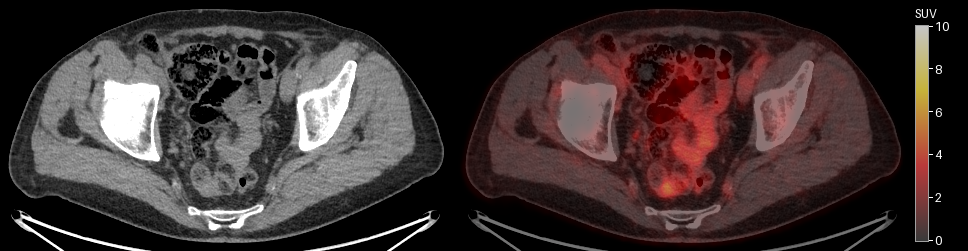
[18F]FDG PET/CT, axial view; CT on the left, PET fused with CT on the right.
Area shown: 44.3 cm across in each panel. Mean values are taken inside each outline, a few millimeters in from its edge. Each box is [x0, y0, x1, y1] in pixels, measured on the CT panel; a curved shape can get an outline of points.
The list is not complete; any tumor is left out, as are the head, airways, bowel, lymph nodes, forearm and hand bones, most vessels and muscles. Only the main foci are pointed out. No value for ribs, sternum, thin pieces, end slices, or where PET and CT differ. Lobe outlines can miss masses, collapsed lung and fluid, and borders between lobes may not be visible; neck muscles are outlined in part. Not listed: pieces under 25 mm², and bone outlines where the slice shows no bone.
Pelvic level.
Left external iliac artery at [296, 57, 310, 75]. Right external iliac or femoral artery: [135, 55, 150, 67]. Left external iliac vein [280, 69, 297, 101]: SUVmean 2.1. The right external iliac or femoral vein is at [147, 65, 165, 86]. The left gluteus maximus is at outline 406,142 408,149 405,154 380,173 332,193 286,219 271,221 265,218 266,210 277,196 320,163 362,150, SUVmean 0.7. Right gluteus maximus outline 44,142 87,149 149,172 177,198 189,219 175,219 106,185 43,171 38,165 37,150: SUVmean 0.7. Left gluteus medius [339, 64, 408, 150]: SUVmean 0.7. Right gluteus medius [38, 74, 70, 143]: SUVmean 0.7. The left gluteus minimus is at outline 364,65 370,67 368,103 350,133 333,142 352,105 358,72, SUVmean 0.9. The right gluteus minimus is at outline 81,86 85,107 104,136 103,140 83,131 75,122 72,107, SUVmean 1.0. Left iliopsoas, [302, 48, 351, 89], SUVmean 0.8. The right iliopsoas is at [100, 50, 149, 82], SUVmean 0.8. The left ilium is at [297, 61, 356, 150], SUVmean 1.1. Right ilium and acetabulum [102, 81, 158, 160]: SUVmean 0.7. Sacrum, [188, 205, 262, 229], SUVmean 0.6. The right femur is at [104, 101, 128, 125].
Further areas of uptake in the abdomen or pelvis: [206, 182, 215, 194] and [243, 136, 253, 146]; highest among them: peak SUV 5.1 in this picture.